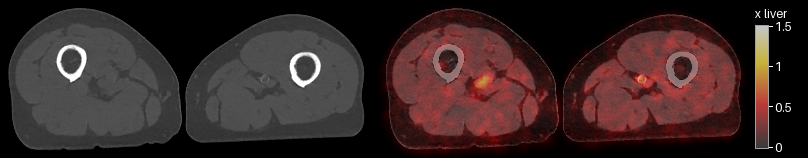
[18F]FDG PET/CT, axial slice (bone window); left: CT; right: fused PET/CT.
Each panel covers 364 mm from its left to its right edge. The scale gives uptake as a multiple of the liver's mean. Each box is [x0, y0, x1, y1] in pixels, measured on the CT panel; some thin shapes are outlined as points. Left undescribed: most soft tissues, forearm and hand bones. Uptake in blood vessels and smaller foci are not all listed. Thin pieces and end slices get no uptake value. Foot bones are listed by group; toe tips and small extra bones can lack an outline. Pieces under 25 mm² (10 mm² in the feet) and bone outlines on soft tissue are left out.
The slice passes through the thighs.
| Structure | Location | Uptake |
|---|---|---|
| left femur | [288, 50, 321, 87] | mean uptake 0.1 times the liver's |
| right femur | [56, 42, 86, 81] | mean uptake 0.1 times the liver's |